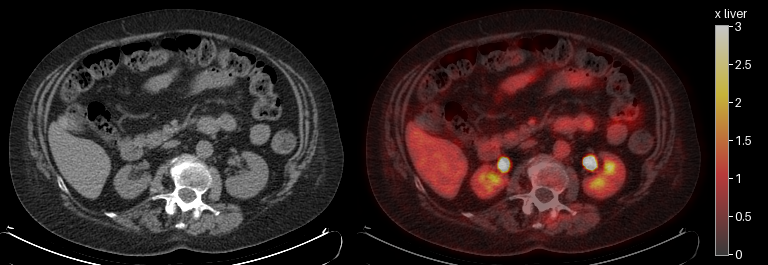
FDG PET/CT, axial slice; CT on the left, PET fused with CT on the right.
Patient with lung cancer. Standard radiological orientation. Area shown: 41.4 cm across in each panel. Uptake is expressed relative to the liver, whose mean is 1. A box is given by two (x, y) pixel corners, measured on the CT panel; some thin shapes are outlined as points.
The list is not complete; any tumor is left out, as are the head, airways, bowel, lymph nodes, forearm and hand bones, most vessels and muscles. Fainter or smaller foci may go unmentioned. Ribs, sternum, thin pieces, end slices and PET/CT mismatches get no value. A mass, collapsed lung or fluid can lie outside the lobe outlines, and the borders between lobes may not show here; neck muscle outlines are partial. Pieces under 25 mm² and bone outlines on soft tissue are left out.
Abdomen.
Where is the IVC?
At (163, 140)-(177, 148).
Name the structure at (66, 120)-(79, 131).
Gallbladder.
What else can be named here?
Right paraspinal muscles: (124, 205)-(172, 230); about 0.3 x liver
Left psoas muscle: (210, 174)-(219, 200)
Left paraspinal muscles: (188, 213)-(238, 235); about 0.4 x liver
Aorta: (195, 140)-(212, 158); about 0.9 x liver
Liver: (48, 116)-(111, 199); here 1.0 times the whole liver's mean
Vertebrae (parts of two levels): outline (188, 164) (200, 165) (207, 172) (209, 183) (200, 195) (200, 200) (216, 211) (216, 214) (207, 208) (197, 214) (197, 209) (193, 206) (183, 210) (176, 202) (172, 203) (169, 212) (166, 210) (167, 201) (164, 198) (152, 198) (171, 194) (176, 188) (178, 170) and (176, 223)-(182, 227); about 0.7 x liver
Pancreas: (137, 131)-(167, 145); about 0.7 x liver
Right psoas muscle: (150, 167)-(164, 192)
Right ribs: (57, 176)-(66, 191) and (105, 213)-(114, 216)
Left kidney: (225, 152)-(268, 198); about 1.3 x liver
Right kidney: (113, 164)-(151, 198); about 1.3 x liver
On PET there is increased uptake at (226, 156)-(239, 170) and (248, 163)-(256, 171), in or next to the left kidney (highest among them: peak above the display maximum of 3 x liver). On PET there is increased uptake at (132, 175)-(139, 180) and (141, 157)-(152, 171), in or next to the right kidney (brightest of these: peak above the display maximum of 3 x liver).